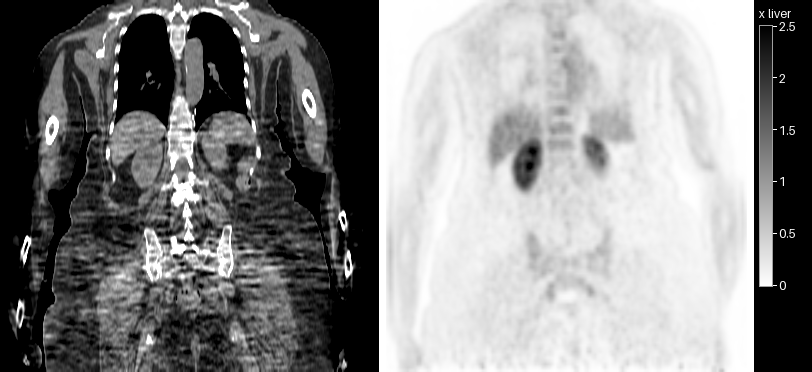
PET/CT with FDG, coronal slice; left: CT; right: PET, darker meaning more uptake.
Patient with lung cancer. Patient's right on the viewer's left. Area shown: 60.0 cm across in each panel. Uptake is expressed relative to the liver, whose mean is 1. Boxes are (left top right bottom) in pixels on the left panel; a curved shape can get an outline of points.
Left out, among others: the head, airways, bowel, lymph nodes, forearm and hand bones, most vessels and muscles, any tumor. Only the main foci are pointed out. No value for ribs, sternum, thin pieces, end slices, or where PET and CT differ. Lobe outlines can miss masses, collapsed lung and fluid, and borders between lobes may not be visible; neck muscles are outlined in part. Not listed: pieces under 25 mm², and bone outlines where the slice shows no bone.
The plane lies in the back part of the trunk.
| Structure | Location | Uptake |
|---|---|---|
| left kidney | (201 134 226 168) | about 1.5 x liver |
| right kidney | (131 144 161 187) | about 1.9 x liver |
| liver | (111 113 164 165) | mean uptake on this slice 1.0 times the whole liver's mean |
| lower lobe of the left lung | (196 56 246 130) | about 0.3 x liver |
| lower lobe of the right lung | (115 41 173 124) | about 0.3 x liver |
| upper lobe of the left lung | (188 13 242 62) | about 0.2 x liver |
| upper lobe of the right lung | (119 13 167 58) | about 0.3 x liver |
| spleen | (209 113 253 143) | about 0.8 x liver |
| aorta | (185 38 203 105) | about 0.8 x liver |
| left paraspinal muscles | (193 188 228 233) and (181 0 197 8) | about 0.3 x liver |
| right paraspinal muscles | (148 200 179 240) and (157 0 173 12) | about 0.3 x liver |
| left gluteus maximus | (239 244 293 371) | about 0.2 x liver |
| right gluteus maximus | (98 253 142 371) | about 0.3 x liver |
| left gluteus medius | (232 234 240 252) | - |
| right gluteus medius | (135 238 145 262) | - |
| right psoas muscle | (163 163 166 177) | - |
| left iliac bone | (217 225 233 277) | about 0.6 x liver |
| left ischium | (232 334 238 340) | - |
| right iliac bone | (144 228 161 280) | about 0.7 x liver |
| right ischium | (146 334 153 346) | - |
| sacrum | (157 244 221 277) | about 0.6 x liver |
| left humerus | (302 91 315 118) | about 0.2 x liver |
| right humerus | (45 116 58 146) | about 0.2 x liver |
| left scapula | outline 215,0 218,0 219,3 228,3 229,6 239,6 240,3 247,3 247,8 242,8 240,15 249,22 251,33 258,34 258,40 255,43 250,40 248,25 241,18 237,18 232,8 228,8 227,5 217,5 | - |
| right scapula | outline 127,9 131,9 130,15 122,15 118,19 116,27 113,30 108,30 105,34 104,55 102,58 97,58 97,50 103,49 103,38 106,28 110,28 114,24 113,19 109,18 109,16 111,13 126,13 | - |
| vertebrae (parts of 13 levels) | (174 3 181 12) and (160 9 173 21) and (181 9 192 21) and (170 25 176 27) and (179 25 185 27) and (170 28 185 43) and (171 44 183 55) and (176 97 184 102) and (171 103 189 118) and (168 122 193 133) and (168 138 193 155) and (171 156 178 168) and (187 156 192 168) and outline 189,172 192,172 201,181 202,178 206,178 207,181 207,183 190,184 190,190 195,194 195,199 187,199 184,196 181,202 177,202 175,196 177,193 176,187 171,187 170,190 162,190 163,184 168,184 173,175 176,175 177,184 184,184 185,181 189,180 and (171 194 176 205) and (196 194 200 199) and (183 203 190 215) and (185 216 191 230) and (185 231 192 240) and (174 238 176 243) | about 0.8 x liver |
| right ribs | (138 9 161 15) and (119 25 125 37) and (115 44 119 55) and (114 63 118 74) and (114 81 117 93) and (113 100 116 112) and (110 122 113 133) and (106 147 109 158) and (113 172 114 180) | - |
| left ribs | (193 9 221 15) and (187 25 188 30) and (234 28 239 37) and (241 47 246 55) and (244 63 248 74) and (244 78 247 87) and (246 97 249 108) and (252 122 255 130) and (257 147 260 158) and (250 169 252 174) | - |
On PET there is increased uptake at (146 147 158 171), in or next to the right kidney (peak above the display maximum of 2.5 x liver).